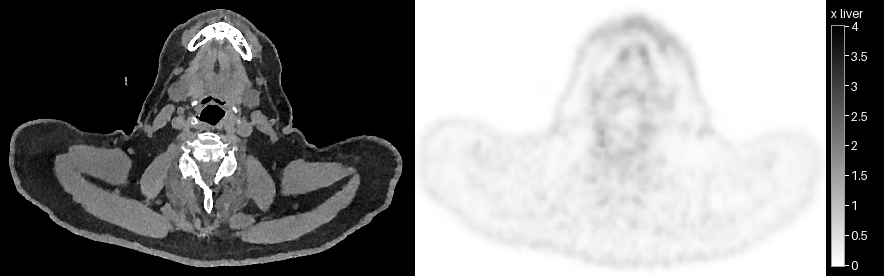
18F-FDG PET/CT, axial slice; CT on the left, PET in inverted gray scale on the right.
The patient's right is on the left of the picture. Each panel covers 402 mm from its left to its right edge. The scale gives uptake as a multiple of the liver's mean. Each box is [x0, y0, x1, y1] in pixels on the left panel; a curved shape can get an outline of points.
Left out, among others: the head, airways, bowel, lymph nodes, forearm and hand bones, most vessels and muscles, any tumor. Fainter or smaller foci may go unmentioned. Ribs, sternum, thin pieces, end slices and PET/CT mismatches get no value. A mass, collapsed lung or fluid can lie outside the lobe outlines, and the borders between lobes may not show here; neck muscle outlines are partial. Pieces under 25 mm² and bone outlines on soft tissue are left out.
Level of the middle cervical spine.
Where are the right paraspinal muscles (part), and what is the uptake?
At [166, 179, 197, 221]; about 0.4 x liver.
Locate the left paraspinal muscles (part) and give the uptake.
At [215, 180, 244, 224]; about 0.3 x liver.
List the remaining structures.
Vertebrae (parts of four levels): [199, 132, 218, 140] and [181, 140, 229, 162] and [229, 149, 235, 157] and [180, 155, 200, 182] and [216, 156, 235, 183] and [193, 179, 212, 212]; about 0.7 x liver